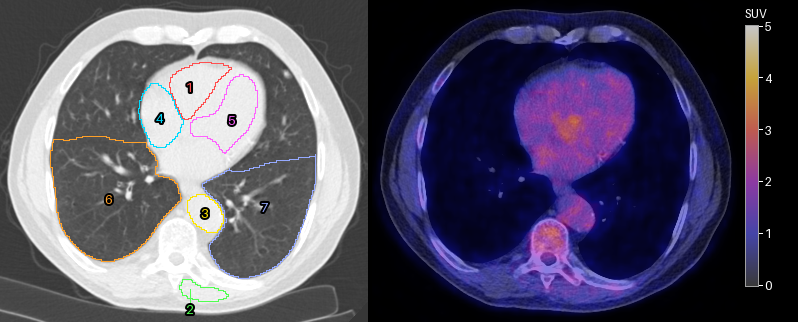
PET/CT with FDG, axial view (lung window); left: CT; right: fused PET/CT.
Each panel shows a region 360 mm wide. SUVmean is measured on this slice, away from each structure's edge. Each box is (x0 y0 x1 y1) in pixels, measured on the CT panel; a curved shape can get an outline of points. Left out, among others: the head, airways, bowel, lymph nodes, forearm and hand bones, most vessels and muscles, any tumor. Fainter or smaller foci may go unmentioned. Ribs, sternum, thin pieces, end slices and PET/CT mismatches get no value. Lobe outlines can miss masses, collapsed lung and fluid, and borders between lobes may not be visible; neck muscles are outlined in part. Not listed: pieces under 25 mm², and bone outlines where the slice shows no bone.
Chest.
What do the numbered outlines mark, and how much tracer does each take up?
1: right ventricle, SUVmean 1.6
2: left deep back muscles, SUVmean 1.2
3: aorta, SUVmean 1.8
4: right atrium, SUVmean 1.6
5: left ventricle, SUVmean 1.9
6: right lower lobe, SUVmean 0.4
7: left lower lobe, SUVmean 0.5
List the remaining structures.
Right middle lobe: (53 40 194 141); SUVmean 0.3
Left upper lobe: (198 42 315 170); SUVmean 0.4
Myocardium: outline 236,67 251,68 262,77 266,88 266,110 262,129 248,149 234,158 227,158 227,151 249,130 255,118 258,107 255,82 243,73 233,76 217,109 208,115 193,116 209,98 216,83; SUVmean 1.6
Left atrium: (161 137 225 176); SUVmean 1.9
Right deep back muscles: (110 270 168 293); SUVmean 0.9
Sternum: (183 31 203 44)
Vertebrae (parts of two levels): (141 219 208 284) and (169 274 181 286); SUVmean 2.1
Right ribs: (61 63 80 93) and (45 117 54 149) and (47 173 54 210) and outline 59,239 66,240 93,265 105,268 105,272 98,270 95,272 82,267 64,249
Left ribs: (303 79 317 116) and (318 142 323 179) and (293 203 314 255) and (197 254 203 262) and (203 265 260 289)